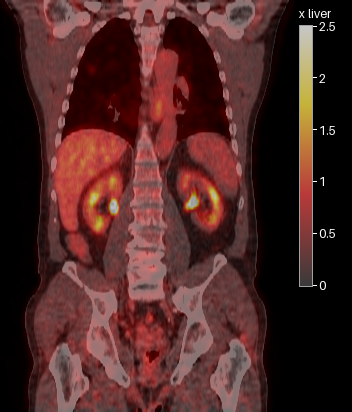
FDG PET/CT, coronal slice; PET fused with CT.
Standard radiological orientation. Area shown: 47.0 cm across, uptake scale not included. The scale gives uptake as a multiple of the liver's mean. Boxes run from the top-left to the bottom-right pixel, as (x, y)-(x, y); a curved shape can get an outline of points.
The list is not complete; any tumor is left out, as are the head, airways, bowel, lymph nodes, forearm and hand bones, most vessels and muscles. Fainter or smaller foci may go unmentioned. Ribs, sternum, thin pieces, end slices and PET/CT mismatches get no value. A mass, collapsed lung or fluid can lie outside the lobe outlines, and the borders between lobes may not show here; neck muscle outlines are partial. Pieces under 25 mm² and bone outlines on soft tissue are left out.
The plane lies in the back part of the trunk.
The right adrenal gland is at (121, 156)-(124, 164). The left kidney is at (177, 172)-(223, 230), mean uptake 1.1 times the liver's. Right kidney (83, 172)-(122, 233): mean uptake 1.3 times the liver's. Liver, (55, 131)-(126, 230), here 1.0 times the whole liver's mean. The left lower lobe is at (177, 94)-(229, 139), mean uptake 0.3 times the liver's. Right lower lobe (62, 69)-(140, 146): mean uptake 0.3 times the liver's. Left upper lobe (163, 19)-(224, 108): mean uptake 0.2 times the liver's. Right upper lobe (73, 19)-(138, 93): mean uptake 0.3 times the liver's. Spleen, (187, 131)-(237, 196), mean uptake 0.6 times the liver's. The aorta is at (155, 50)-(177, 158), mean uptake 0.7 times the liver's. The pulmonary artery is at (180, 81)-(188, 96). The left gluteus medius is at (210, 265)-(255, 342), mean uptake 0.3 times the liver's. The right gluteus medius is at (36, 272)-(75, 355), mean uptake 0.4 times the liver's. Left gluteus minimus: outline (205, 293) (212, 293) (210, 300) (212, 311) (221, 327) (226, 331) (226, 336) (223, 339) (222, 336) (218, 336) (215, 333) (207, 317). The right gluteus minimus is at (65, 293)-(91, 342), mean uptake 0.4 times the liver's. Left iliopsoas, outline (164, 190) (171, 197) (184, 231) (187, 243) (186, 267) (193, 268) (194, 265) (200, 265) (201, 262) (209, 262) (210, 265) (208, 274) (205, 274) (201, 280) (191, 283) (190, 286) (187, 283) (181, 283) (172, 274) (166, 258) (168, 222) (164, 217) (166, 205) (163, 199), mean uptake 0.2 times the liver's. Right iliopsoas, outline (125, 187) (129, 187) (130, 190) (128, 206) (130, 221) (127, 225) (127, 258) (124, 271) (119, 280) (113, 281) (109, 289) (93, 289) (85, 280) (82, 280) (78, 274) (78, 268) (86, 268) (87, 272) (105, 274) (103, 256) (114, 215), mean uptake 0.3 times the liver's. Left ilium, acetabulum and ischium outline (218, 253) (221, 253) (226, 259) (225, 264) (206, 284) (201, 293) (201, 311) (209, 328) (212, 342) (207, 346) (206, 352) (202, 352) (192, 362) (190, 370) (183, 375) (180, 383) (175, 383) (173, 386) (170, 378) (172, 371) (179, 364) (183, 337) (188, 324) (188, 315) (181, 308) (184, 287) (190, 290) (191, 287) (198, 287) (199, 284) (206, 281) (212, 274) (214, 259): mean uptake 0.3 times the liver's. Right ilium, acetabulum and ischium, outline (65, 262) (74, 262) (77, 277) (84, 284) (88, 284) (92, 290) (98, 290) (99, 293) (110, 293) (111, 311) (108, 315) (107, 324) (113, 337) (119, 364) (124, 374) (129, 378) (128, 386) (122, 386) (113, 377) (109, 377) (103, 362) (89, 352) (87, 334) (92, 320) (92, 300) (82, 286) (78, 286) (75, 280) (72, 280) (68, 274) (62, 271), mean uptake 0.4 times the liver's. Sacrum, (129, 287)-(163, 299) and (172, 287)-(182, 308) and (112, 293)-(115, 302), mean uptake 0.4 times the liver's. Left clavicle at (197, 3)-(209, 11). The right clavicle is at (86, 3)-(99, 11). The left femur is at (210, 340)-(250, 411), mean uptake 0.2 times the liver's. Right femur, (49, 343)-(88, 411), mean uptake 0.2 times the liver's. Left humerus (226, 0)-(254, 30): mean uptake 0.1 times the liver's. Right humerus, (44, 0)-(70, 27), mean uptake 0.3 times the liver's. Left scapula, (207, 12)-(242, 40), mean uptake 0.3 times the liver's. Right scapula, (53, 9)-(89, 36), mean uptake 0.4 times the liver's. The vertebrae (parts of 14 levels) are at (123, 0)-(134, 5) and (136, 0)-(173, 11) and (133, 12)-(143, 21) and (154, 12)-(162, 21) and (140, 28)-(159, 43) and (142, 44)-(157, 58) and (142, 56)-(153, 71) and (144, 72)-(149, 74) and (139, 128)-(150, 143) and (136, 147)-(156, 161) and (133, 165)-(160, 183) and (131, 184)-(162, 205) and (131, 206)-(165, 227) and (129, 231)-(163, 249) and (128, 250)-(161, 267) and (128, 265)-(163, 286), mean uptake 0.5 times the liver's. Right ribs at (120, 12)-(130, 18) and (93, 22)-(103, 33) and (134, 25)-(138, 33) and (77, 47)-(83, 58) and (71, 69)-(77, 77) and (67, 84)-(72, 93) and (62, 103)-(68, 111) and (59, 119)-(64, 127) and (56, 134)-(60, 146) and (51, 159)-(55, 171) and (51, 190)-(55, 202). Left ribs: (177, 3)-(187, 11) and (167, 12)-(173, 18) and (160, 25)-(164, 30) and (199, 28)-(207, 36) and (214, 53)-(219, 61) and (219, 72)-(224, 80) and (223, 91)-(228, 99) and (226, 109)-(231, 118) and (229, 125)-(235, 133) and (232, 140)-(237, 152) and (237, 162)-(240, 174) and (239, 197)-(242, 208).
On PET there is increased uptake at (188, 197)-(197, 208) and (211, 190)-(215, 199), in or next to the left kidney (brightest of these: peak over 2.5 x liver, where the scale ends). Increased uptake in or close to the right kidney lies at (92, 197)-(95, 202) and (109, 200)-(117, 211); highest among them: peak over 2.5 x liver, where the scale ends.